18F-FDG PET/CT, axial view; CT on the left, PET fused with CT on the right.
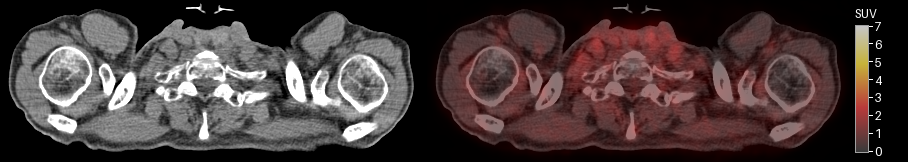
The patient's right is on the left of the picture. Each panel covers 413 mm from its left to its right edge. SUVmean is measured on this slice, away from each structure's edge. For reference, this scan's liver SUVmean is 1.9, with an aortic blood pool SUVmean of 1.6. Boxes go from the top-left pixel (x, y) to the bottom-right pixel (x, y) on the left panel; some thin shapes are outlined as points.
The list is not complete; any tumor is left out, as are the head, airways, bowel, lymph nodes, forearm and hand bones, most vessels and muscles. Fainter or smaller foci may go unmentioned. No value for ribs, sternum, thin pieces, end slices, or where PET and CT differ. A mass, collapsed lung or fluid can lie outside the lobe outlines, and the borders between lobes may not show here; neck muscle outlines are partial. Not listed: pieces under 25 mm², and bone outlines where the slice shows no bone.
Level of the thoracic inlet.
On this slice:
Left thyroid lobe: (214, 38) to (224, 44)
Left deep back muscles: (210, 101) to (239, 128); SUVmean about 0.8
Right deep back muscles: (169, 99) to (195, 126); SUVmean about 1.0
Left clavicle: (286, 60) to (307, 102); SUVmean about 0.7
Right clavicle: (106, 72) to (135, 109); SUVmean about 0.7
Left humerus: (337, 55) to (387, 112); SUVmean about 0.3
Right humerus: (39, 46) to (91, 105); SUVmean about 0.4
Left scapula: (309, 73) to (346, 108) and (344, 122) to (375, 141); SUVmean about 0.6
Right scapula: (96, 65) to (114, 103) and (48, 114) to (75, 133); SUVmean about 0.6
Vertebrae (parts of three levels): (203, 52) to (217, 58) and (186, 62) to (225, 80) and (175, 73) to (180, 78) and (181, 82) to (197, 95) and (212, 84) to (226, 97) and (164, 85) to (186, 100) and (224, 86) to (242, 106) and (200, 113) to (208, 138); SUVmean about 0.7
Right rib: (156, 64) to (184, 82)
Left rib: (226, 66) to (265, 80) and (247, 93) to (265, 101)